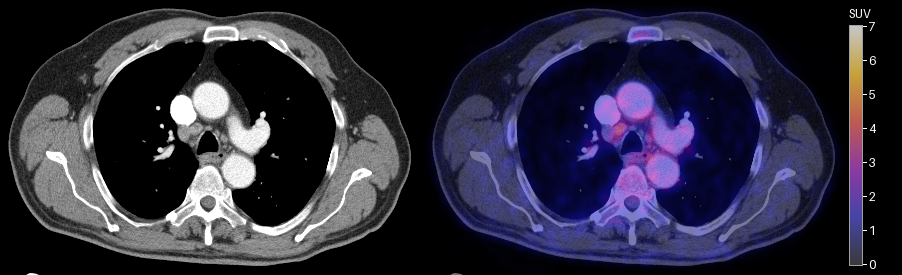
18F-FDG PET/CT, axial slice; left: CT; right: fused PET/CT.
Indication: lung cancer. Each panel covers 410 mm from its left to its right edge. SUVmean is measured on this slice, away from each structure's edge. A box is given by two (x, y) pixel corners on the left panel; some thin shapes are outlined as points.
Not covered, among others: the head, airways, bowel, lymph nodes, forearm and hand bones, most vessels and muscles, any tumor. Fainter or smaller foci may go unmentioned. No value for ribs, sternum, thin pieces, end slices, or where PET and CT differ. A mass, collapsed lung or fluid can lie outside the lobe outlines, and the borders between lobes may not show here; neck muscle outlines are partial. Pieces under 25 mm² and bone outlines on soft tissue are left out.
Chest.
Outlined structures:
Left lower lobe: (232, 167)-(310, 224); SUVmean 0.7
Right lower lobe: outline (191, 178) (190, 183) (185, 188) (185, 195) (181, 203) (159, 217) (152, 217)
Left upper lobe: (215, 41)-(334, 194); SUVmean 0.5
Right upper lobe: (94, 44)-(204, 218); SUVmean 0.6
Aorta: (194, 82)-(228, 118) and (222, 153)-(254, 187); SUVmean 2.0
Pulmonary artery: (229, 119)-(257, 154)
Left deep back muscles: (214, 221)-(245, 243); SUVmean 0.8
Right deep back muscles: (171, 218)-(202, 240); SUVmean 1.1
Left scapula: outline (360, 168) (369, 170) (369, 175) (357, 179) (349, 185) (339, 209) (323, 222) (311, 228) (299, 240) (295, 240) (295, 238) (309, 225) (320, 222) (337, 208) (351, 175)
Right scapula: outline (48, 151) (61, 153) (65, 157) (67, 170) (76, 192) (87, 202) (99, 208) (107, 219) (118, 227) (116, 230) (110, 230) (104, 216) (75, 195) (64, 167) (50, 159) (47, 156)
Sternum: (204, 26)-(237, 41)
Vertebrae (parts of two levels): (171, 167)-(242, 226) and (205, 224)-(211, 243); SUVmean 2.1
Right ribs: (108, 47)-(151, 81) and (85, 116)-(93, 147) and outline (94, 168) (99, 172) (113, 199) (114, 207) (121, 215) (134, 222) (151, 224) (135, 226) (117, 214) (101, 194) (95, 181) and (165, 191)-(190, 220)
Left ribs: (286, 50)-(313, 75) and (332, 101)-(344, 127) and (326, 145)-(338, 175) and (225, 190)-(233, 209) and outline (308, 207) (307, 214) (301, 220) (278, 234) (255, 230) (242, 221) (247, 220) (250, 224) (260, 227) (279, 227) (296, 218)